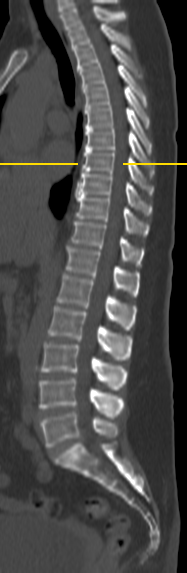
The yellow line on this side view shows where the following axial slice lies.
The line crosses the T8 vertebral body.
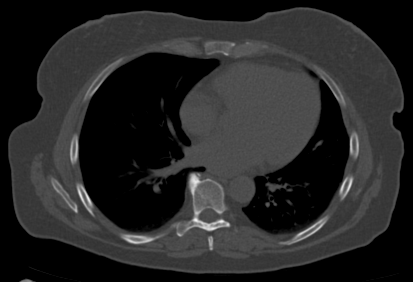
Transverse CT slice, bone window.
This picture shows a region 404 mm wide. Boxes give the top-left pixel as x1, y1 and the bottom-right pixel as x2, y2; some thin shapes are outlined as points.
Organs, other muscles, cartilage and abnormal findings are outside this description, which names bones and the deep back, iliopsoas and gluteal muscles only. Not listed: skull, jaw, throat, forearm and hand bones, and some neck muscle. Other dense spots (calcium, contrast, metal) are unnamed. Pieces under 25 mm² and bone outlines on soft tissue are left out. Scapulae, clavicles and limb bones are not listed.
Anatomy:
- Part of T7: x1=209 y1=237 x2=212 y2=249
- T8 vertebra: x1=177 y1=172 x2=229 y2=236
- Left 5th rib: x1=314 y1=66 x2=343 y2=103
- Left 6th rib: x1=350 y1=130 x2=359 y2=157
- Left 7th rib: x1=340 y1=173 x2=353 y2=199
- Left 8th rib: x1=280 y1=215 x2=328 y2=243
- Right 5th rib: outline 120,58 123,58 106,75 105,79 92,94 87,95 84,99 87,90 98,75 107,66
- Right 6th rib: x1=70 y1=133 x2=77 y2=163
- Right 7th rib: x1=76 y1=183 x2=92 y2=214
- Right 8th rib: x1=120 y1=232 x2=166 y2=243 and x1=171 y1=223 x2=179 y2=228
- Sternum: x1=204 y1=41 x2=234 y2=55
- Left deep back muscles: x1=215 y1=230 x2=259 y2=249
- Right deep back muscles: x1=164 y1=229 x2=205 y2=249